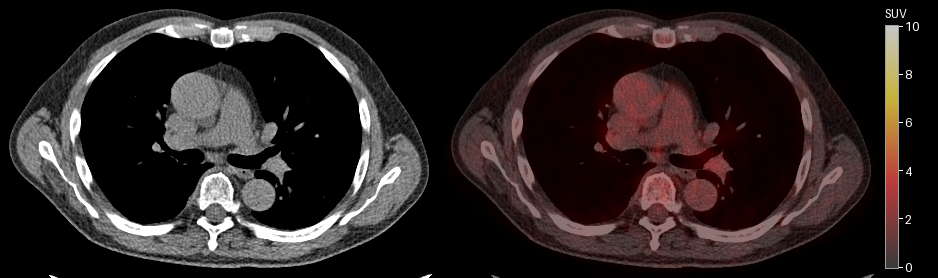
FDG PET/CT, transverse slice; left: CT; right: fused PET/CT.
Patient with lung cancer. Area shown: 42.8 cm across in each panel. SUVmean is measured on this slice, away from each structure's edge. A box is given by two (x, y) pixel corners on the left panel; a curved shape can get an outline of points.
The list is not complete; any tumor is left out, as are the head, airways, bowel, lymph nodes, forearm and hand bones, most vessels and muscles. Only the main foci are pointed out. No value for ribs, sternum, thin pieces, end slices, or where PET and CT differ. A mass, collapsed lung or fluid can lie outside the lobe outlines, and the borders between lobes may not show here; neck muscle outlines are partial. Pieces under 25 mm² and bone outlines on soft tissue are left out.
Thoracic level.
| Structure | Location | Uptake |
|---|---|---|
| left lower lobe | (253, 168)-(352, 229) | SUVmean 0.5 |
| right lower lobe | (124, 166)-(200, 223) | SUVmean 0.6 |
| left upper lobe | (224, 34)-(360, 172) | SUVmean 0.4 |
| right upper lobe | (81, 34)-(223, 214) | SUVmean 0.4 |
| aorta | (172, 73)-(218, 117) and (241, 179)-(275, 210) | SUVmean 1.6 |
| pulmonary artery | (192, 88)-(255, 150) and (272, 158)-(287, 173) and (173, 141)-(183, 146) | SUVmean 1.5 |
| left deep back muscles | (219, 230)-(261, 252) | SUVmean 0.6 |
| right deep back muscles | (168, 228)-(207, 249) | SUVmean 0.6 |
| left scapula | outline (395, 167) (399, 168) (399, 173) (394, 180) (382, 185) (371, 201) (341, 224) (346, 214) (358, 210) (374, 195) (382, 177) | - |
| right scapula | outline (42, 141) (50, 145) (63, 174) (76, 186) (80, 196) (96, 211) (97, 217) (90, 213) (57, 167) (40, 153) (39, 144) | - |
| sternum | (211, 28)-(233, 47) | - |
| vertebrae (parts of two levels) | (199, 173)-(232, 210) and (198, 219)-(232, 240) and (208, 241)-(215, 249) | SUVmean 1.8 |
| right ribs | (156, 27)-(173, 35) and (87, 53)-(114, 83) and (70, 111)-(80, 143) and (76, 158)-(90, 189) and (110, 215)-(174, 234) | - |
| left ribs | (321, 48)-(349, 80) and (359, 101)-(369, 130) and (353, 153)-(368, 194) and outline (237, 208) (244, 221) (284, 233) (314, 227) (332, 216) (337, 217) (315, 237) (284, 241) (258, 236) (237, 218) | - |